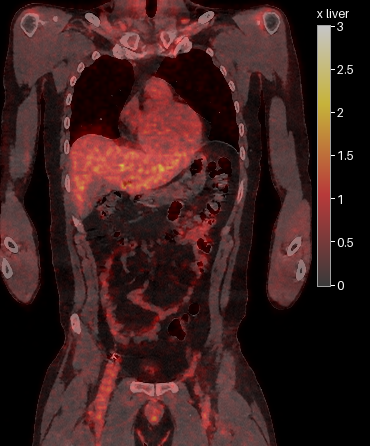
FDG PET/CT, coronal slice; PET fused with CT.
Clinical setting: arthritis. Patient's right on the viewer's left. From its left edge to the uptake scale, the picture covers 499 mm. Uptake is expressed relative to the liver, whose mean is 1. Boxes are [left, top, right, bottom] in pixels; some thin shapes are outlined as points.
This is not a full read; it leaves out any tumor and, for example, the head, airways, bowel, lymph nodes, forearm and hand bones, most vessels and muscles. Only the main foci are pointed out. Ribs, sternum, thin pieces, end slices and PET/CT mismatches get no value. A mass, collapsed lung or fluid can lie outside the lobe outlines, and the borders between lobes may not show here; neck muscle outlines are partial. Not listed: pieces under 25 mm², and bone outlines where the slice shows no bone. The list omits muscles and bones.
The plane lies in the front part of the trunk.
| Structure | Location | Uptake |
|---|---|---|
| gallbladder | [90, 186, 108, 205] | - |
| liver | [68, 134, 193, 216] | here 1.0 times the whole liver's mean |
| left lower lobe | [235, 145, 237, 149] | - |
| right lower lobe | [70, 139, 74, 143] | - |
| right middle lobe | [69, 90, 125, 138] | mean uptake 0.2 times the liver's |
| left upper lobe | [156, 49, 237, 145] | mean uptake 0.2 times the liver's |
| right upper lobe | [74, 55, 132, 96] | mean uptake 0.2 times the liver's |
| stomach | [131, 154, 207, 205] | mean uptake 0.3 times the liver's |
| left thyroid lobe | [154, 0, 167, 24] | - |
| right thyroid lobe | [135, 0, 145, 18] | - |
| myocardium | outline 173,101 187,102 199,114 201,119 201,139 195,146 183,144 173,139 164,128 163,111 169,102 | mean uptake 0.8 times the liver's |
| right atrium | [119, 99, 137, 123] | mean uptake 0.7 times the liver's |
| left ventricle | [172, 107, 198, 143] | mean uptake 0.8 times the liver's |
| right ventricle | [135, 89, 193, 151] | mean uptake 0.8 times the liver's |
| right external iliac or femoral artery | [100, 360, 111, 391] | - |
| left femoral vein | [196, 381, 199, 388] | - |
| right external iliac or femoral vein | [105, 365, 117, 391] | mean uptake 1.0 times the liver's |
| pulmonary artery | [145, 76, 168, 89] | mean uptake 0.9 times the liver's |